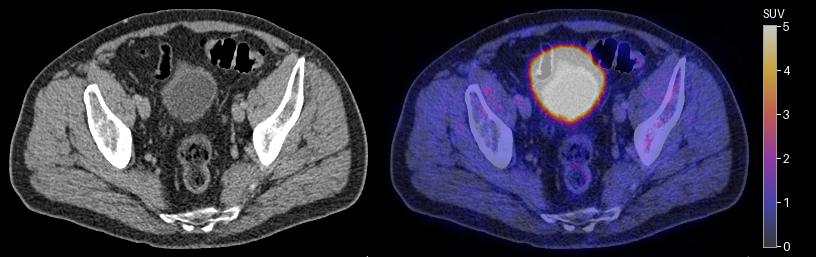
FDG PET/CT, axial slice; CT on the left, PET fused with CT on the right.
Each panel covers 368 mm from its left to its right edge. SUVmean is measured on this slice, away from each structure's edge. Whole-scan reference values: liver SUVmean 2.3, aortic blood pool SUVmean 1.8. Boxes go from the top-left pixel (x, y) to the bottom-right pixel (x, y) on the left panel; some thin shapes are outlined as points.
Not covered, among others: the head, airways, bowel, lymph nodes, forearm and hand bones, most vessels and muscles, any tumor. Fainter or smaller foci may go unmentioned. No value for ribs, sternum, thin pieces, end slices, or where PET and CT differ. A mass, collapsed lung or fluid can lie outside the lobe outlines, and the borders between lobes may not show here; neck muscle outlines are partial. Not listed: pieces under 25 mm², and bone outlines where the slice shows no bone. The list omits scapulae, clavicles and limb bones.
The slice passes through the pelvis.
Anatomy and uptake:
Left iliac artery: (240, 102) to (245, 107)
Right iliac artery: (132, 94) to (140, 101)
Left iliac vein: (232, 103) to (244, 121)
Right iliac vein: (137, 97) to (150, 117)
Left gluteus maximus: outline (337, 157) (345, 157) (348, 165) (339, 187) (316, 198) (297, 202) (257, 224) (240, 225) (238, 219) (241, 215) (266, 192); SUVmean 0.6
Right gluteus maximus: outline (32, 149) (58, 168) (73, 169) (112, 191) (128, 195) (157, 217) (160, 227) (154, 231) (143, 230) (122, 219) (52, 198) (38, 190) (29, 167) (28, 157); SUVmean 0.6
Left gluteus medius: (277, 80) to (345, 174); SUVmean 0.8
Right gluteus medius: (31, 85) to (73, 164); SUVmean 0.8
Left gluteus minimus: outline (311, 68) (324, 78) (316, 111) (296, 144) (286, 148) (286, 137) (305, 105) (305, 72); SUVmean 0.9
Right gluteus minimus: (66, 80) to (100, 158); SUVmean 1.0
Left iliopsoas: (246, 57) to (294, 121); SUVmean 1.0
Right iliopsoas: (88, 68) to (133, 122); SUVmean 1.1
Left hip bone: (254, 58) to (304, 164); SUVmean 1.2
Right hip bone: (84, 85) to (130, 167); SUVmean 0.9
Sacrum: (160, 206) to (239, 231); SUVmean 0.6
Further areas of uptake in the abdomen or pelvis: (150, 47) to (222, 119); peak above SUV 5, the top of the scale.